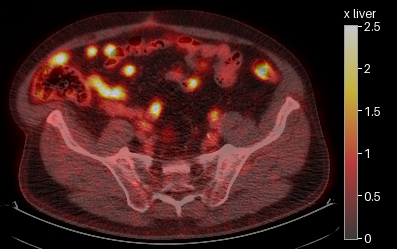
FDG PET/CT, axial view; fused image.
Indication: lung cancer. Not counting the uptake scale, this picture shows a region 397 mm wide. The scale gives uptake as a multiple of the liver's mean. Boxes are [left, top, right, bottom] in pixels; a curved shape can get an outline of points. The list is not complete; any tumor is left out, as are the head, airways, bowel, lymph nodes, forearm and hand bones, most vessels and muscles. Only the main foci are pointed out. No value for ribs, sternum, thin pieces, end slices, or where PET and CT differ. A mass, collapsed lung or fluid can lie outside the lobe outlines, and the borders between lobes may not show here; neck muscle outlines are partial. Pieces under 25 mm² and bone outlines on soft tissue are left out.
Pelvic level.
The left iliac artery is at [210, 117, 215, 127]. The right iliac artery is at [140, 123, 149, 130]. Left iliac vein at [206, 133, 217, 145]. The right iliac vein is at [136, 131, 145, 140]. The left deep back muscles are at [185, 202, 205, 218], mean uptake 0.4 times the liver's. Right deep back muscles, [151, 202, 173, 219], mean uptake 0.4 times the liver's. Left gluteus maximus [217, 182, 289, 220]: mean uptake 0.3 times the liver's. The right gluteus maximus is at [67, 191, 136, 222], mean uptake 0.3 times the liver's. Left gluteus medius [235, 119, 308, 187]: mean uptake 0.4 times the liver's. Right gluteus medius, [40, 139, 117, 193], mean uptake 0.4 times the liver's. The left gluteus minimus is at outline 291,115 294,116 294,120 288,137 282,142 272,146 283,132 287,120. Right gluteus minimus: outline 52,130 57,132 69,149 83,157 72,157 64,153 51,133. Left iliopsoas, [216, 95, 282, 146], mean uptake 0.3 times the liver's. Right iliopsoas, [69, 120, 131, 154], mean uptake 0.5 times the liver's. Left ilium outline 287,98 294,100 298,107 287,115 281,133 247,156 225,200 212,206 210,202 223,156 222,148 225,145 246,147 265,138 276,125: mean uptake 0.5 times the liver's. Right ilium outline 55,110 60,113 73,139 87,150 101,156 110,156 124,148 123,156 135,173 136,182 147,205 144,211 138,211 128,204 125,192 106,165 66,144 61,133 47,121: mean uptake 0.5 times the liver's. Sacrum [124, 150, 222, 214]: mean uptake 0.5 times the liver's.
There is also increased uptake at [96, 81, 120, 96], [54, 55, 66, 62], [257, 66, 266, 76], [106, 46, 114, 54], [152, 104, 158, 113] and [126, 66, 133, 73] (brightest of these: peak over 2.5 x liver, where the scale ends), outside the named organs.